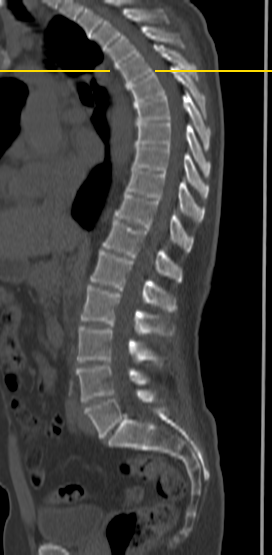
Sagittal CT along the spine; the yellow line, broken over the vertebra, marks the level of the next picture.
Level: T5.
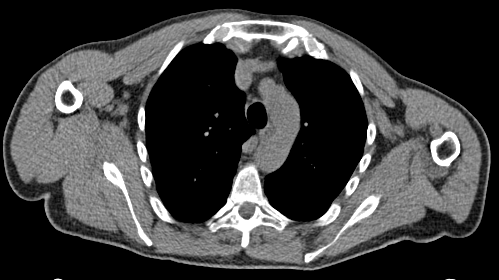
Axial CT, soft-tissue window.
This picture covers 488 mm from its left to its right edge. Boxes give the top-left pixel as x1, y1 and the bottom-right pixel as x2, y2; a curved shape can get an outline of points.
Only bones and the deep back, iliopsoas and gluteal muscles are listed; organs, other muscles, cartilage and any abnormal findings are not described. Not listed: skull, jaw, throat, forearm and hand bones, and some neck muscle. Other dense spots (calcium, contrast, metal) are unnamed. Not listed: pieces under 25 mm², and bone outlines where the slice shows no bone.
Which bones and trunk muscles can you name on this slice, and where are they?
[{"structure": "T5 vertebra", "location": "x1=231 y1=166 x2=262 y2=204 and x1=241 y1=229 x2=248 y2=245"}, {"structure": "part of T6", "location": "x1=211 y1=208 x2=283 y2=231"}, {"structure": "left 1st rib", "location": "x1=309 y1=43 x2=327 y2=59"}, {"structure": "left 2nd rib", "location": "x1=351 y1=72 x2=362 y2=94"}, {"structure": "left 3rd rib", "location": "x1=368 y1=125 x2=374 y2=144"}, {"structure": "left 4th rib", "location": "x1=360 y1=155 x2=370 y2=171"}, {"structure": "left 5th rib", "location": "x1=346 y1=177 x2=357 y2=194"}, {"structure": "left 6th rib", "location": "x1=315 y1=205 x2=339 y2=225 and x1=261 y1=199 x2=287 y2=221"}, {"structure": "right 2nd rib", "location": "x1=160 y1=43 x2=180 y2=73"}, {"structure": "right 3rd rib", "location": "x1=138 y1=108 x2=143 y2=130"}, {"structure": "right 4th rib", "location": "x1=138 y1=143 x2=145 y2=160"}, {"structure": "right 5th rib", "location": "x1=141 y1=168 x2=151 y2=185"}, {"structure": "right 6th rib", "location": "x1=151 y1=198 x2=173 y2=222 and x1=214 y1=199 x2=232 y2=216"}, {"structure": "sternum", "location": "x1=230 y1=20 x2=300 y2=42"}, {"structure": "left clavicle", "location": "x1=284 y1=38 x2=298 y2=51"}, {"structure": "left humerus", "location": "x1=431 y1=131 x2=459 y2=165"}, {"structure": "right humerus", "location": "x1=55 y1=80 x2=81 y2=112"}, {"structure": "left scapula", "location": "outline 372,194 380,195 373,210 346,228 331,244 307,261 306,255 329,244 363,201"}, {"structure": "right scapula", "location": "outline 104,162 111,162 118,168 135,217 150,240 149,244 141,238 122,191 107,178"}, {"structure": "left deep back muscles", "location": "x1=252 y1=226 x2=282 y2=248"}, {"structure": "right deep back muscles", "location": "x1=208 y1=228 x2=240 y2=247"}]